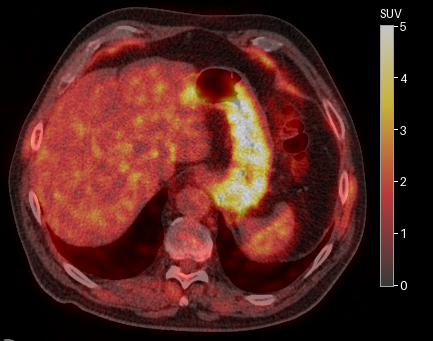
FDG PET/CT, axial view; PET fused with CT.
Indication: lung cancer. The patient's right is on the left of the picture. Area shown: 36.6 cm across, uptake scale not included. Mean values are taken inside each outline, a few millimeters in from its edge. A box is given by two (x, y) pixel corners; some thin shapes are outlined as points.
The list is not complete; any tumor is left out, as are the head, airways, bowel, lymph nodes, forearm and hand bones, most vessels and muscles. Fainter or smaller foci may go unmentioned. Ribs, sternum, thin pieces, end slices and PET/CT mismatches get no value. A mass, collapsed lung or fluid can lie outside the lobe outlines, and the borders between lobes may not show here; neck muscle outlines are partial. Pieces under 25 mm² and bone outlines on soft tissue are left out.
Level of the lung bases and upper abdomen.
The liver is at (36, 57)-(209, 245), mean SUV 1.9. The lower lobe of the left lung is at outline (219, 217) (241, 258) (262, 268) (300, 262) (329, 236) (303, 272) (289, 284) (253, 292) (234, 284) (225, 272) (218, 248), mean SUV 0.5. The lower lobe of the right lung is at outline (162, 191) (166, 192) (166, 199) (158, 219) (163, 236) (152, 261) (135, 275) (124, 278) (94, 275) (65, 258) (54, 241) (56, 239) (70, 249) (109, 251) (127, 238) (148, 203), mean SUV 0.6. Spleen (236, 202)-(294, 259): mean SUV 2.0. Stomach with its contents (191, 66)-(273, 211): mean SUV 3.5; within 1 cm of its outline or inside it: peak above the display maximum of SUV 5. Aorta, (176, 186)-(209, 216), mean SUV 1.5. IVC at (156, 171)-(170, 179). The left paraspinal muscles are at (190, 285)-(243, 313), mean SUV 0.9. Right paraspinal muscles (117, 280)-(178, 308): mean SUV 1.2. The vertebrae (parts of two levels) are at (165, 236)-(211, 261) and (166, 268)-(208, 287) and (180, 297)-(187, 304). Right ribs at (62, 67)-(73, 88) and (31, 120)-(43, 148) and (30, 189)-(40, 222) and (64, 262)-(96, 285). Left ribs at (322, 99)-(343, 138) and (339, 171)-(347, 202) and (305, 243)-(332, 276) and (247, 294)-(275, 304).